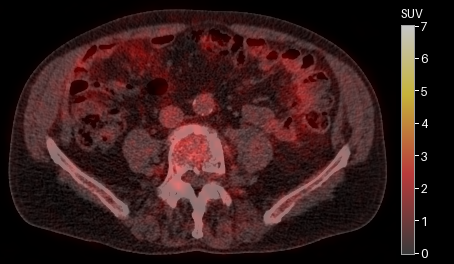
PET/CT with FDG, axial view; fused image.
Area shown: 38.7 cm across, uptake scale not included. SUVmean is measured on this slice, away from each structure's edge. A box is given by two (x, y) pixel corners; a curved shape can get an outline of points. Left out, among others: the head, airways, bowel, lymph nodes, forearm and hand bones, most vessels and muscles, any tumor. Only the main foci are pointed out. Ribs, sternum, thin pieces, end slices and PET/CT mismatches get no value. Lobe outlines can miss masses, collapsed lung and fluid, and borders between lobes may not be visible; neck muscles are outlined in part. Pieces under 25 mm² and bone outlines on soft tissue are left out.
Level of the iliac crests.
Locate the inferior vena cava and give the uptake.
At (159, 106)-(183, 126); SUVmean 1.6.
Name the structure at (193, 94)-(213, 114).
Aorta, SUVmean 1.4.
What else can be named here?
Left psoas: (231, 126)-(270, 174); SUVmean 0.8
Left deep back muscles: (207, 204)-(261, 245); SUVmean 0.7
Right ilium: outline (45, 137) (52, 138) (83, 174) (98, 181) (126, 204) (127, 217) (117, 217) (95, 193) (54, 162) (48, 153); SUVmean 0.9
Left gluteus medius: outline (336, 174) (343, 175) (343, 183) (333, 196) (312, 210) (294, 216) (296, 207); SUVmean 0.4
Vertebrae (parts of two levels): (157, 131)-(224, 237) and (216, 186)-(230, 205) and (168, 192)-(175, 202); SUVmean 1.7
Right gluteus medius: outline (59, 170) (92, 192) (101, 206) (91, 205) (74, 196) (57, 180); SUVmean 0.3
Right psoas: (125, 129)-(159, 174); SUVmean 0.7
Right deep back muscles: (130, 200)-(190, 245); SUVmean 0.6
Left ilium: outline (347, 143) (350, 153) (346, 165) (299, 197) (278, 222) (265, 225) (265, 212) (280, 198) (323, 172); SUVmean 1.1